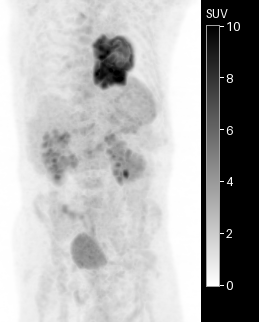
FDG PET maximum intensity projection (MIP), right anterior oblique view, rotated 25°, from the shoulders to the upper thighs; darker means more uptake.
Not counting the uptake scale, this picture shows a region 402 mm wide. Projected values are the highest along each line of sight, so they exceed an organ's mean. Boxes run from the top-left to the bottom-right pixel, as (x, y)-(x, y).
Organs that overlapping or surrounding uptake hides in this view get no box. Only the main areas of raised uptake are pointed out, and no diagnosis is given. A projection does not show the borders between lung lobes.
The heart is at (73, 63)-(159, 130), peak SUV 3.5 in this picture. Right kidney, (35, 130)-(75, 193), peak SUV 6.0 in this picture. Left kidney (98, 131)-(139, 186): peak SUV 8.0 in this picture. Urinary bladder, (69, 234)-(109, 276), peak SUV 5.0 in this picture.
An area of increased uptake lies in the chest, left of the midline, covering (90, 32)-(135, 90); peak above SUV 10, the top of the scale. A focus of increased uptake lies in the right lung field, in or next to the right upper lobe, at (78, 11)-(87, 19); peak SUV 3.5 in this picture.